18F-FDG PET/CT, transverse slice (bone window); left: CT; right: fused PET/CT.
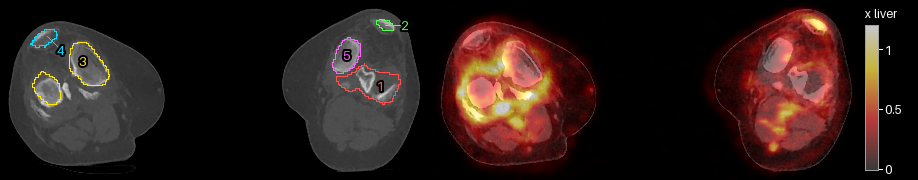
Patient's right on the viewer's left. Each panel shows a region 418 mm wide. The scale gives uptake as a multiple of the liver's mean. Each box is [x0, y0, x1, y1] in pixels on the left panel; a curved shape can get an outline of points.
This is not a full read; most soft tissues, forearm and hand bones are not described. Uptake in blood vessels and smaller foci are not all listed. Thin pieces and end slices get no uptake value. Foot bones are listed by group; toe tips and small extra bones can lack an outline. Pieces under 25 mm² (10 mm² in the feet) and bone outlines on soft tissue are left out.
Level of the knees.
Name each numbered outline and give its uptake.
1: left tibia, mean uptake 0.2 times the liver's
2: left patella
3: right femur, mean uptake 0.3 times the liver's
4: right patella, mean uptake 0.3 times the liver's
5: left femur, mean uptake 0.2 times the liver's
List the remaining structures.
Right tibia: outline 64,77 86,88 100,88 102,91 89,102 75,91 71,108 51,122 46,121 32,107 30,96 56,108 63,102 61,80; no mean, as the focus overlaps it
Increased uptake at the edge of the right tibia covers [60, 77, 117, 116] (peak over 1.2 x liver, where the scale ends). An area of increased uptake lies in the right knee region, next to the right femur, covering [25, 57, 75, 121]; peak over 1.2 x liver, where the scale ends. A blood vessel, other physiologic uptake, inflammation or a lesion can look like this.